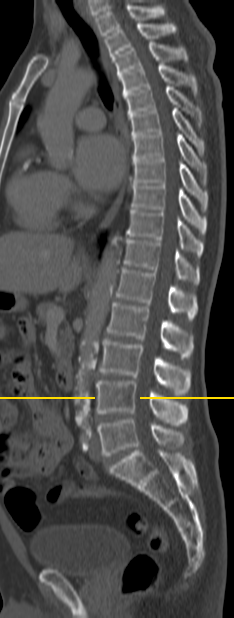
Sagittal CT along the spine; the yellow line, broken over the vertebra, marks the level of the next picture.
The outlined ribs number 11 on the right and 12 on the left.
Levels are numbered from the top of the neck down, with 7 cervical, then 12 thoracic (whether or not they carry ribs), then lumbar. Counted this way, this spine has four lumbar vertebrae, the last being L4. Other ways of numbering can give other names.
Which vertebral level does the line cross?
The line crosses the L3 vertebral body.
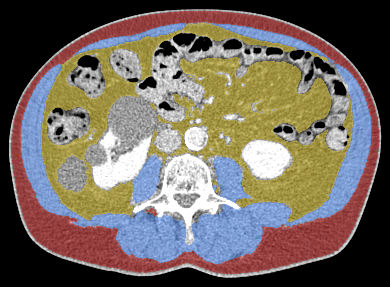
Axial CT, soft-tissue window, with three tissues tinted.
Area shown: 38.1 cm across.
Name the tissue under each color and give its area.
Yellow: visceral fat, 220 cm²
Red: subcutaneous fat, 147 cm²
Blue: skeletal muscle, 160 cm²